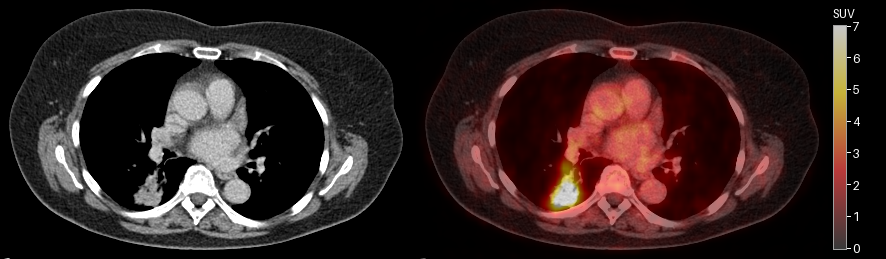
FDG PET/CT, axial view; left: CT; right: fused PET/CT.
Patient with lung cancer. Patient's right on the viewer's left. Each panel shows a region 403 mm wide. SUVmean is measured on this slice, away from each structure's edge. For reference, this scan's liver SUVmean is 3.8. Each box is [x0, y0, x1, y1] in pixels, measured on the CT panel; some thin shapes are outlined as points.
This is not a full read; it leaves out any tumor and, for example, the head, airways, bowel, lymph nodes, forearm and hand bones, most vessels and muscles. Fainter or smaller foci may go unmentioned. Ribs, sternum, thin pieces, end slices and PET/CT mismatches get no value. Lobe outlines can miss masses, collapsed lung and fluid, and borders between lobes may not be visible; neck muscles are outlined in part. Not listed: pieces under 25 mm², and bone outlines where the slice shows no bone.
Thoracic level.
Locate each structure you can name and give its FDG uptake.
[{"structure": "lower lobe of the left lung", "location": "[233, 131, 323, 218]", "uptake": "mean SUV 0.8, well below the liver"}, {"structure": "lower lobe of the right lung", "location": "[81, 128, 146, 207] and [162, 158, 192, 197]", "uptake": "mean SUV 0.8, well below the liver"}, {"structure": "middle lobe of the right lung", "location": "[81, 73, 163, 152]", "uptake": "mean SUV 0.7, well below the liver"}, {"structure": "upper lobe of the left lung", "location": "[216, 59, 321, 158]", "uptake": "mean SUV 0.8, well below the liver"}, {"structure": "upper lobe of the right lung", "location": "[111, 53, 198, 112]", "uptake": "mean SUV 0.6, well below the liver"}, {"structure": "left atrium", "location": "[191, 127, 237, 161]", "uptake": "mean SUV 2.6, below the liver"}, {"structure": "aorta", "location": "[173, 88, 206, 120] and [224, 178, 250, 203]", "uptake": "mean SUV 2.6, below the liver"}, {"structure": "pulmonary artery", "location": "[207, 81, 233, 115] and [154, 142, 167, 152]", "uptake": "mean SUV 2.6, below the liver"}, {"structure": "left paraspinal muscles", "location": "[202, 213, 237, 232]", "uptake": "mean SUV 1.2"}, {"structure": "right paraspinal muscles", "location": "[156, 212, 192, 227]", "uptake": "mean SUV 1.4"}, {"structure": "left scapula", "location": "[320, 157, 352, 193]"}, {"structure": "right scapula", "location": "[55, 146, 81, 187]"}, {"structure": "sternum", "location": "[194, 47, 220, 58]"}, {"structure": "vertebrae (parts of two levels)", "location": "[184, 167, 213, 195] and [182, 198, 193, 206] and [202, 199, 213, 207] and [182, 204, 212, 223]"}, {"structure": "right ribs", "location": "[133, 45, 160, 57] and [84, 76, 100, 97] and [73, 122, 78, 146] and [84, 170, 100, 197] and outline 181,186 182,198 163,213 146,217 127,214 147,212 167,203 177,194"}, {"structure": "left ribs", "location": "[254, 51, 286, 69] and [313, 96, 327, 124] and [319, 151, 327, 174] and outline 215,192 233,211 258,224 254,226 253,224 247,225 234,221 215,201 and [291, 193, 310, 214]"}]
There is a focus of increased uptake in the chest, right of the midline, next to a right rib and the lower lobe of the right lung (peak above the display maximum of SUV 7), at [136, 177, 162, 208].